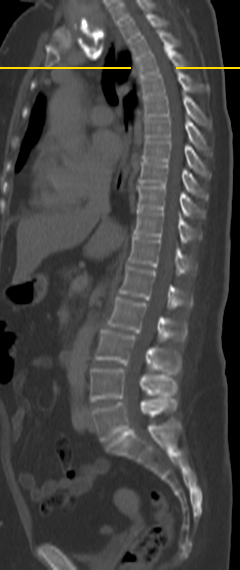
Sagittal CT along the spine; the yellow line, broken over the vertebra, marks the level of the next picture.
The line runs through the body of T4.
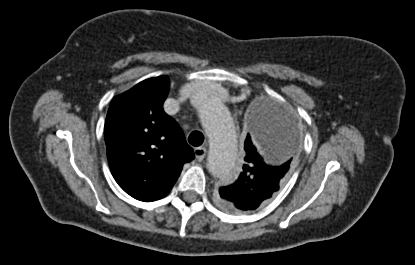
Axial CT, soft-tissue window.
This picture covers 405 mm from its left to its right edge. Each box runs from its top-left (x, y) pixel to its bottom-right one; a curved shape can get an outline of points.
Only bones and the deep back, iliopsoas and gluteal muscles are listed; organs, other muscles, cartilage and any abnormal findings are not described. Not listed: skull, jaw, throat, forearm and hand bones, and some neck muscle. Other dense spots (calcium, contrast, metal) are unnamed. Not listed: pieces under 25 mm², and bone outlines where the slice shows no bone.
T4 at (179, 167) to (204, 193) and (171, 201) to (203, 235). Part of T5 at (193, 202) to (201, 206) and (174, 197) to (183, 204). Left rib 2 at (266, 86) to (283, 101). The left rib 3 is at (298, 109) to (309, 124). Left rib 4 at (304, 134) to (311, 153). Left rib 5: outline (295, 174) (294, 182) (282, 201) (254, 221) (222, 220) (206, 207) (203, 199) (205, 195) (215, 209) (226, 215) (256, 214) (275, 201). Right rib 2: (136, 72) to (160, 82). Right rib 3: (99, 91) to (112, 108). Right rib 4 at (96, 117) to (103, 139). Right rib 5: outline (104, 163) (115, 184) (135, 200) (156, 202) (168, 197) (175, 188) (176, 193) (170, 201) (155, 208) (139, 207) (122, 199) (110, 187) (104, 173). Sternum at (190, 69) to (243, 83). Left scapula at outline (330, 161) (336, 161) (339, 166) (327, 176) (319, 194) (303, 209) (295, 213) (286, 226) (281, 226) (281, 223) (292, 212) (303, 206) (316, 193). The right scapula is at outline (59, 130) (66, 130) (71, 134) (74, 163) (90, 181) (99, 202) (107, 209) (107, 212) (96, 208) (95, 193) (89, 183) (72, 166) (69, 146) (57, 135). Left paraspinal muscles at (190, 212) to (223, 231). Right paraspinal muscles at (150, 209) to (178, 228).